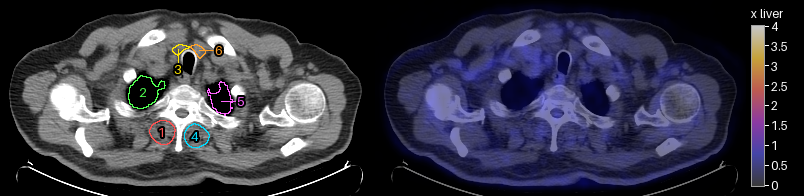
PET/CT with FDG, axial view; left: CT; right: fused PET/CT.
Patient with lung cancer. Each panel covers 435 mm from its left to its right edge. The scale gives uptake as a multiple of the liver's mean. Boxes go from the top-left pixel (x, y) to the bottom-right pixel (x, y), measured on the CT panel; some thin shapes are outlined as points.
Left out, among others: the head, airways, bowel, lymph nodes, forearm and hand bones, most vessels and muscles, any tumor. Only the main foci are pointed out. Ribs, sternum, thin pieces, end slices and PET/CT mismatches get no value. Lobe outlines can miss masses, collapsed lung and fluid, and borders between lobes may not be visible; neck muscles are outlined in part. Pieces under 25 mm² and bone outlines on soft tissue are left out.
Lower neck and top of the chest.
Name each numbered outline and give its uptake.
1: right deep back muscles, mean uptake 0.5 times the liver's
2: right upper lobe
3: right thyroid lobe
4: left deep back muscles, mean uptake 0.5 times the liver's
5: left upper lobe
6: left thyroid lobe
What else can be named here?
Left clavicle: (209, 37) to (235, 58); mean uptake 0.4 times the liver's
Right clavicle: (137, 31) to (163, 48)
Left humerus: (285, 83) to (324, 124); mean uptake 0.2 times the liver's
Right humerus: (49, 82) to (82, 115); mean uptake 0.5 times the liver's
Left scapula: (260, 106) to (294, 126) and (282, 138) to (308, 154); mean uptake 0.4 times the liver's
Right scapula: outline (82, 98) (87, 108) (93, 112) (106, 108) (109, 111) (107, 119) (84, 126) (83, 135) (91, 148) (89, 155) (84, 154) (75, 140) (79, 123) (62, 117) (76, 109); mean uptake 0.5 times the liver's
Vertebrae (parts of two levels): (170, 85) to (199, 98) and outline (172, 99) (196, 103) (199, 113) (213, 123) (211, 127) (195, 120) (187, 123) (181, 131) (180, 150) (175, 149) (177, 127) (174, 122) (164, 116) (152, 118) (154, 113) (165, 109)
Right ribs: (124, 69) to (135, 82) and (156, 96) to (167, 106) and (116, 103) to (134, 116)
Left ribs: (231, 85) to (243, 100) and outline (201, 98) (213, 111) (225, 117) (234, 118) (238, 122) (237, 124) (225, 127) (215, 123) (203, 112) (200, 105)